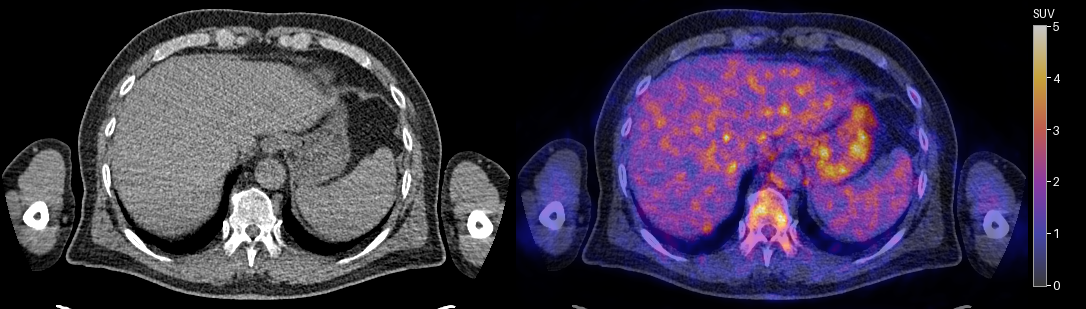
18F-FDG PET/CT, transverse slice; left: CT; right: fused PET/CT.
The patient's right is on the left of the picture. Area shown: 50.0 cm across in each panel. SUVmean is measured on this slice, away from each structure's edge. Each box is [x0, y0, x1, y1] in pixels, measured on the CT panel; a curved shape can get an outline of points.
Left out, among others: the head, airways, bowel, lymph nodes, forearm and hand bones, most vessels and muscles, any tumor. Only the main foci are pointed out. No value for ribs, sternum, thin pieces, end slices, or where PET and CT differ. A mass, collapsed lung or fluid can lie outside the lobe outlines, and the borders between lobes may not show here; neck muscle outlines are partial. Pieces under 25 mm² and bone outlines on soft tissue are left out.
Level of the lung bases and upper abdomen.
Structures:
Liver: [112, 54, 336, 235]; SUVmean about 2.0
Left lower lobe: outline 288,203 291,216 309,234 324,242 350,242 371,231 345,250 330,255 315,253 301,247 284,227 283,208
Right lower lobe: outline 232,174 234,181 227,194 222,225 203,247 188,253 169,253 138,235 138,231 146,231 164,240 179,240 196,234 220,210 224,185; SUVmean about 0.6
Spleen: [295, 148, 396, 239]; SUVmean about 1.9
Stomach: [289, 103, 350, 185]; SUVmean about 2.9; in or next to it: peak over SUV 5, where the scale ends
Right ventricle: [318, 72, 327, 79]
Aorta: [255, 159, 285, 188]; SUVmean about 1.7
Left deep back muscles: [255, 249, 319, 281]; SUVmean about 0.9
Right deep back muscles: [184, 249, 247, 279]; SUVmean about 1.0
Left humerus: [467, 210, 492, 238]; SUVmean about 0.8
Right humerus: [24, 200, 48, 229]; SUVmean about 1.0
Vertebrae (parts of two levels): [224, 188, 279, 255] and [248, 246, 256, 265]; SUVmean about 3.2
Right ribs: [152, 51, 163, 61] and [120, 77, 133, 94] and [106, 119, 114, 136] and [103, 165, 110, 194] and [223, 222, 229, 236] and [126, 231, 171, 261]
Left ribs: [361, 57, 370, 67] and [391, 88, 405, 107] and [403, 129, 411, 150] and [401, 172, 410, 198] and [273, 222, 279, 239] and [338, 231, 387, 262]